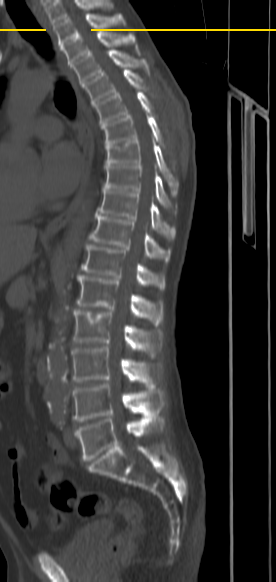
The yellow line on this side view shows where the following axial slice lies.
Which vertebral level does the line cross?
The line runs through the body of T2.
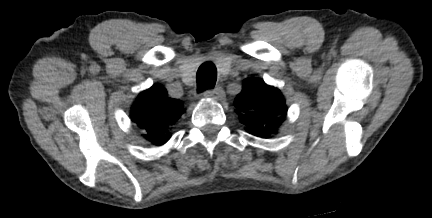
CT, axial slice, soft-tissue window.
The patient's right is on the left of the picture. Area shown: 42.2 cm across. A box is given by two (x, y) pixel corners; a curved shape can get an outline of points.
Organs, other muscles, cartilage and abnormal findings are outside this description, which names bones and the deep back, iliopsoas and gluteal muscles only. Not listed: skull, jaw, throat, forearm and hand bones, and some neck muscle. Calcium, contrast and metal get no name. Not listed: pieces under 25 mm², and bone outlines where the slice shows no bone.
| Structure | Location |
|---|---|
| T2 vertebra | (192, 99)-(225, 125) and (199, 136)-(225, 154) |
| part of T3 | (178, 128)-(201, 152) and (227, 135)-(244, 149) and (218, 127)-(229, 136) |
| left 1st rib | (264, 76)-(282, 88) |
| left 2nd rib | (287, 107)-(297, 122) |
| left 3rd rib | (240, 133)-(289, 149) |
| right 1st rib | (133, 78)-(151, 93) |
| right 2nd rib | (117, 112)-(130, 131) |
| right 3rd rib | outline (180, 131) (183, 133) (177, 145) (156, 158) (144, 159) (131, 150) (131, 147) (149, 149) (161, 146) |
| left clavicle | (244, 42)-(280, 61) |
| right clavicle | (142, 46)-(172, 65) |
| left humerus | (335, 58)-(373, 102) |
| left scapula | (322, 90)-(363, 154) |
| right scapula | outline (78, 104) (86, 108) (102, 147) (137, 182) (139, 199) (135, 198) (136, 188) (131, 179) (113, 161) (97, 163) (92, 185) (80, 179) (86, 168) (79, 148) (80, 138) (64, 119) (66, 111) |
| left deep back muscles | (216, 145)-(249, 170) |
| right deep back muscles | (174, 146)-(206, 175) |